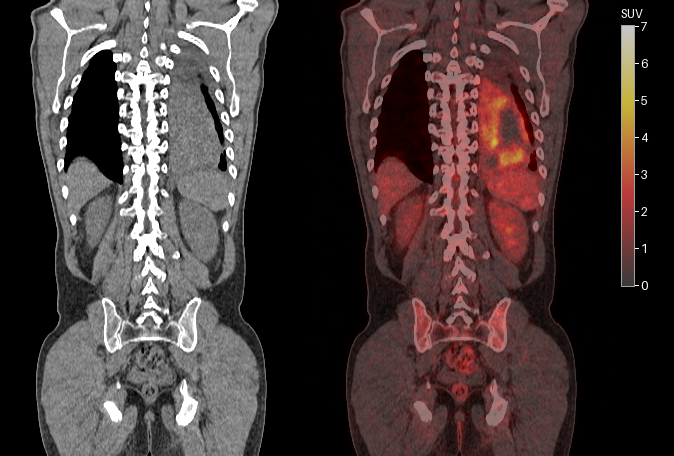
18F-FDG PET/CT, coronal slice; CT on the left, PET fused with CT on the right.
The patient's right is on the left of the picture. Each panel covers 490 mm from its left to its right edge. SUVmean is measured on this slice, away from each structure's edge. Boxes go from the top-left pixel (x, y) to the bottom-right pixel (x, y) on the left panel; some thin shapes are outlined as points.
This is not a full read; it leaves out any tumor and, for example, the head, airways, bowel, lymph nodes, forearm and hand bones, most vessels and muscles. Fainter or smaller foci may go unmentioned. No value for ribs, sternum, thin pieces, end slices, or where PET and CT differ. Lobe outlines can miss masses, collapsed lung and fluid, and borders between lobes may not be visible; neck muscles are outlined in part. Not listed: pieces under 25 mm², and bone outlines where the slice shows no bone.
The plane lies in the back part of the trunk.
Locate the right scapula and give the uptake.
Outline (54, 8) (60, 9) (64, 22) (73, 30) (81, 30) (85, 26) (92, 26) (93, 24) (104, 24) (103, 29) (85, 27) (82, 31) (74, 33) (69, 39) (64, 58) (64, 76) (57, 88) (59, 103) (57, 112) (53, 112) (52, 105) (57, 83) (62, 72) (63, 54) (68, 36) (66, 30) (53, 18) (51, 11); SUVmean 0.9.
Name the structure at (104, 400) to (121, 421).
Right ischium, SUVmean 0.7.
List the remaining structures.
Right ribs: outline (105, 41) (114, 41) (114, 46) (111, 48) (101, 48) (93, 53) (83, 65) (80, 65) (87, 51) and (112, 53) to (121, 61) and (115, 71) to (120, 80) and (71, 75) to (79, 87) and (117, 88) to (123, 98) and (65, 96) to (71, 108) and (119, 105) to (125, 115) and (61, 118) to (67, 130) and (118, 124) to (125, 134) and (60, 137) to (65, 149) and (121, 143) to (127, 149) and (57, 160) to (62, 172) and (123, 165) to (128, 174) and (62, 188) to (67, 196) and (119, 191) to (127, 202) and (70, 214) to (75, 224)
Liver: (66, 158) to (111, 211); SUVmean 1.6
Left upper lobe: outline (202, 88) (205, 88) (207, 97) (212, 101) (218, 123) (221, 128) (219, 136) (215, 123) (216, 118) (208, 108) (207, 99) and (220, 154) to (225, 162)
Left deep back muscles: (147, 0) to (170, 61) and (157, 261) to (191, 305); SUVmean 0.6
Right kidney: (85, 195) to (109, 245)
Right upper lobe: (89, 51) to (114, 68)
Left scapula: outline (237, 0) (255, 0) (256, 7) (253, 8) (252, 10) (244, 10) (242, 14) (240, 15) (234, 27) (229, 32) (229, 61) (228, 62) (228, 67) (229, 68) (229, 72) (231, 73) (232, 80) (234, 83) (234, 91) (238, 99) (237, 113) (235, 115) (231, 115) (230, 113) (230, 103) (233, 93) (233, 84) (232, 81) (230, 80) (229, 75) (227, 72) (227, 58) (229, 57) (229, 47) (227, 42) (226, 32) (222, 31) (221, 29) (218, 29) (217, 27) (213, 27) (212, 25) (202, 25) (201, 23) (199, 23) (198, 25) (195, 25) (191, 29) (187, 29) (186, 24) (187, 23) (188, 24) (193, 23) (194, 21) (202, 21) (203, 23) (212, 23) (213, 24) (226, 23) (239, 10); SUVmean 1.0
Sacrum: (117, 312) to (181, 348); SUVmean 1.1
Left lower lobe: (219, 163) to (225, 170)
Left hip bone: (176, 379) to (196, 425); SUVmean 0.8
Vertebrae (parts of 17 levels): (145, 2) to (148, 10) and (143, 17) to (147, 27) and (141, 32) to (146, 44) and (160, 43) to (164, 50) and (140, 47) to (147, 57) and (123, 53) to (130, 63) and (155, 56) to (164, 67) and (136, 60) to (149, 72) and (121, 71) to (162, 89) and outline (137, 86) (139, 97) (130, 106) (130, 99) (124, 98) (127, 94) (132, 94) (133, 90) and (145, 86) to (158, 100) and (147, 103) to (158, 119) and (126, 105) to (139, 125) and (147, 120) to (162, 142) and (124, 124) to (142, 143) and (146, 141) to (161, 162) and (127, 146) to (143, 162) and (131, 163) to (143, 181) and (147, 163) to (158, 177) and (149, 176) to (157, 196) and (129, 178) to (142, 202) and (148, 197) to (161, 226) and outline (134, 199) (136, 199) (143, 212) (140, 232) (136, 213) (134, 215) (121, 215) (120, 213) (121, 208) (129, 208) (133, 204) and outline (155, 221) (158, 230) (166, 235) (165, 237) (154, 236) (156, 254) (147, 243) (140, 258) (137, 249) (139, 240) (137, 237) (130, 235) (134, 223) (137, 223) (137, 234) (142, 236) (149, 235) (154, 230) and (158, 246) to (163, 258) and (133, 250) to (138, 260) and (173, 251) to (178, 258) and (141, 257) to (160, 277) and (161, 272) to (165, 280) and (141, 278) to (156, 294) and (144, 296) to (160, 311); SUVmean 1.3
Right gluteus medius: (88, 300) to (103, 333); SUVmean 0.5
Left gluteus maximus: (202, 327) to (255, 455); SUVmean 0.5
Left gluteus medius: (197, 300) to (217, 344); SUVmean 0.6
Right ilium: (102, 296) to (120, 352); SUVmean 1.6
Spleen: (177, 173) to (227, 209); SUVmean 2.1, above the liver
Right lower lobe: (65, 68) to (122, 183); SUVmean 0.4, well below the liver
Left ribs: outline (179, 32) (184, 32) (185, 34) (189, 34) (194, 38) (200, 39) (207, 53) (204, 52) (195, 42) (192, 42) (187, 38) (178, 37) and (171, 45) to (178, 53) and (165, 58) to (172, 68) and (210, 68) to (218, 82) and (163, 75) to (168, 83) and (160, 88) to (167, 98) and (216, 90) to (222, 102) and (160, 103) to (165, 115) and (221, 113) to (228, 125) and (162, 120) to (167, 130) and (225, 129) to (231, 142) and (161, 141) to (166, 151) and (227, 148) to (232, 159) and (162, 163) to (166, 172) and (229, 165) to (236, 177) and (161, 190) to (166, 196) and (229, 193) to (234, 205) and (223, 221) to (227, 230)
Right gluteus maximus: (44, 319) to (133, 455); SUVmean 0.4
Left ilium: (178, 296) to (200, 352); SUVmean 1.8
Left kidney: (179, 201) to (217, 260); SUVmean 1.9, above the liver
Right deep back muscles: (105, 246) to (142, 311) and (121, 0) to (143, 70); SUVmean 0.6
An area of increased uptake lies in the chest, left of the midline, covering (168, 90) to (198, 145); peak SUV 5.1 in this picture. A focus of increased uptake lies in the lower chest or upper abdomen, left of the midline, at (203, 154) to (209, 160); peak SUV 4.2 in this picture. There is a focus of increased uptake in the chest, left of the midline, next to the left upper lobe (peak SUV 3.3 in this picture), at (212, 131) to (217, 140). A focus of increased uptake lies in the chest, left of the midline, next to the left upper lobe, at (210, 118) to (213, 127); peak SUV 3.1 in this picture. A focus of increased uptake lies in the chest, left of the midline, at (177, 86) to (180, 91); peak SUV 2.8 in this picture.